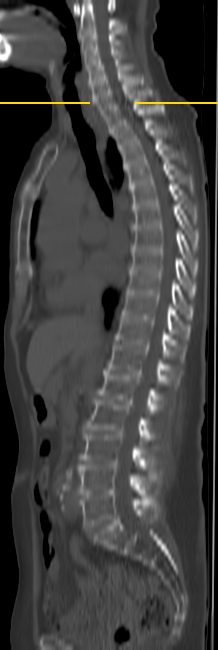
Sagittal CT along the spine; the yellow line, broken over the vertebra, marks the level of the next picture.
The line crosses the C7 vertebral body.
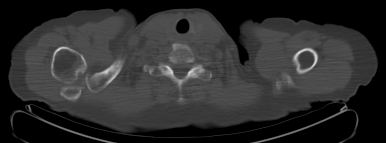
Transverse CT slice, bone window.
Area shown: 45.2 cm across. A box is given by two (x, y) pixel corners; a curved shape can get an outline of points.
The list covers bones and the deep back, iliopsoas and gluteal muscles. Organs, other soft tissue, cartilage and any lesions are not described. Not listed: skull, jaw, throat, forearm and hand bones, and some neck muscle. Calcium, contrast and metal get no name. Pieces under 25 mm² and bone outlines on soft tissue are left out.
C7 at (168, 49)-(194, 62). Part of T1 at (150, 65)-(173, 77) and (187, 67)-(211, 80). Right rib 1: (143, 65)-(150, 70). Right clavicle: (85, 62)-(120, 88). The left humerus is at (293, 47)-(318, 73). The right humerus is at (51, 46)-(85, 83). Left scapula at (285, 76)-(290, 81). Right scapula at (61, 78)-(84, 99). The left paraspinal muscles are at (186, 80)-(205, 99). Right paraspinal muscles: (151, 78)-(173, 99).